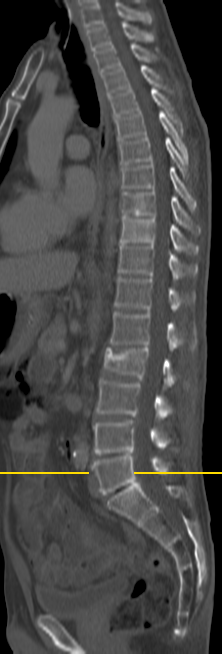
Sagittal CT along the spine; the yellow line, broken over the vertebra, marks the level of the next picture.
The slice is at L5.
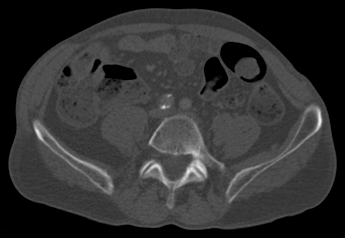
CT, axial slice, bone window.
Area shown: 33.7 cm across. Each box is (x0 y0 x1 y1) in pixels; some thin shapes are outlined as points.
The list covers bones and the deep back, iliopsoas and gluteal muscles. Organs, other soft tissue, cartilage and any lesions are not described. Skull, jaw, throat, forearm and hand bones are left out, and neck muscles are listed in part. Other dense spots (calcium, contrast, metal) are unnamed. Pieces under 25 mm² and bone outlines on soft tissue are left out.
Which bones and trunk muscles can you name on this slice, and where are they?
Anatomy:
- L5 vertebra: (149 115 222 168) and outline 154,164 161,165 162,174 169,181 181,179 189,165 204,180 188,181 175,188 173,206 169,208 166,204 168,187 158,178 143,177
- Left ilium: outline 309,104 316,104 321,110 318,131 287,157 255,175 230,203 226,201 225,193 235,173 279,155 296,134
- Right ilium: outline 34,119 39,119 71,155 105,170 111,178 113,192 106,194 51,151 35,134
- Left deep back muscles: (179 187 224 221)
- Right deep back muscles: (117 176 165 220)
- Left gluteus medius: outline 312,138 316,139 315,151 293,177 261,194 240,197 254,179
- Right gluteus medius: outline 37,145 42,145 85,176 94,185 93,191 78,188 55,175 38,157
- Left psoas: (211 115 256 154)
- Left iliacus: (240 150 271 166) and (285 122 296 143)
- Right psoas: (102 107 147 149)